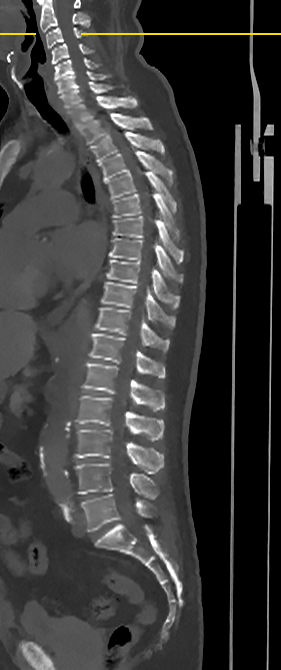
The yellow line on this side view shows where the following axial slice lies.
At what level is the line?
The line crosses the C3 vertebral body.
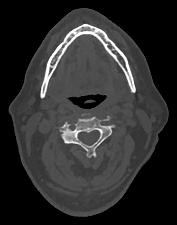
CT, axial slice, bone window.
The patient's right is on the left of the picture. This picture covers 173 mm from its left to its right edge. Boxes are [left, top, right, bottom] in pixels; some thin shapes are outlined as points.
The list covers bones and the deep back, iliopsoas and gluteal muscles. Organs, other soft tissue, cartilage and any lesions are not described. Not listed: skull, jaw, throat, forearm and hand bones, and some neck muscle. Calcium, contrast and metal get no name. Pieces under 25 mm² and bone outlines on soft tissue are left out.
C3 vertebra at [59, 116, 116, 159].